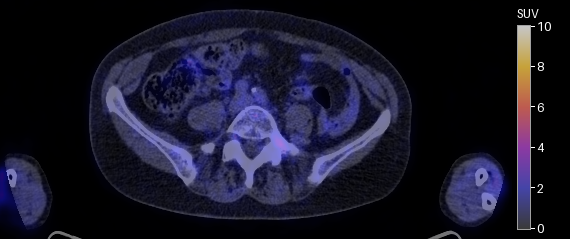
FDG PET/CT, axial view; fused image.
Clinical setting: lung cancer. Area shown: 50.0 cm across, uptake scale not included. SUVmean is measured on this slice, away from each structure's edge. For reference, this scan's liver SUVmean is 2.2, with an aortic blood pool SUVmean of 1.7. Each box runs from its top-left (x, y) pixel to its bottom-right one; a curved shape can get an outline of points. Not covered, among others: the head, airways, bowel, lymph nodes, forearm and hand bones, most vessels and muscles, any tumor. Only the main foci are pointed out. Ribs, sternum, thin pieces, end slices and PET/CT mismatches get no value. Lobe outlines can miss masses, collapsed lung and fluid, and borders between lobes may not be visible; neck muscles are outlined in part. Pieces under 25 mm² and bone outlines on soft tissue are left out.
Lower abdomen, at the iliac crests.
[{"structure": "left iliac artery", "location": "(252, 87) to (268, 103)"}, {"structure": "right iliac artery", "location": "(235, 81) to (248, 94)"}, {"structure": "left iliac vein", "location": "(243, 95) to (253, 104)"}, {"structure": "right iliac vein", "location": "(228, 93) to (243, 114)"}, {"structure": "left deep back muscles", "location": "(257, 167) to (303, 203)", "uptake": "SUVmean about 0.7"}, {"structure": "right deep back muscles", "location": "(198, 158) to (242, 200)", "uptake": "SUVmean about 0.8"}, {"structure": "left gluteus medius", "location": "outline (374, 139) (377, 139) (376, 148) (368, 157) (351, 168) (335, 172) (341, 162)"}, {"structure": "right gluteus medius", "location": "outline (114, 116) (153, 144) (170, 161) (173, 169) (163, 171) (141, 158) (115, 131)", "uptake": "SUVmean about 0.7"}, {"structure": "left psoas", "location": "(284, 105) to (311, 140)", "uptake": "SUVmean about 0.9"}, {"structure": "right psoas", "location": "(188, 102) to (225, 129)", "uptake": "SUVmean about 0.8"}, {"structure": "right iliacus", "location": "(154, 130) to (179, 143)"}, {"structure": "left ilium", "location": "outline (386, 107) (390, 109) (390, 121) (384, 131) (338, 161) (319, 183) (309, 183) (308, 176) (315, 159) (330, 155) (364, 135)", "uptake": "SUVmean about 1.2"}, {"structure": "right ilium", "location": "outline (111, 84) (117, 84) (126, 108) (149, 132) (190, 153) (191, 163) (196, 169) (193, 183) (188, 186) (184, 183) (156, 144) (107, 108) (106, 92)", "uptake": "SUVmean about 1.3"}, {"structure": "sacrum", "location": "(201, 142) to (214, 152)"}, {"structure": "vertebra", "location": "(228, 105) to (297, 154) and outline (234, 144) (239, 145) (249, 161) (253, 161) (264, 147) (270, 147) (276, 164) (272, 163) (274, 161) (271, 158) (261, 163) (254, 169) (251, 175) (253, 181) (248, 186) (248, 175) (237, 159) (226, 160)", "uptake": "SUVmean about 1.5"}]